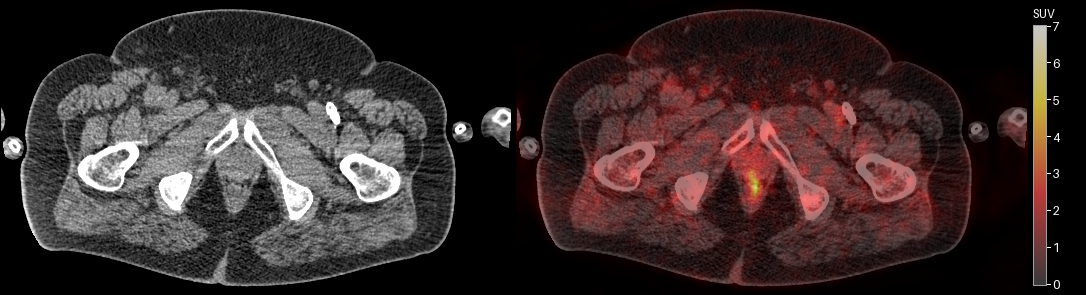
18F-FDG PET/CT, transverse slice; CT on the left, PET fused with CT on the right.
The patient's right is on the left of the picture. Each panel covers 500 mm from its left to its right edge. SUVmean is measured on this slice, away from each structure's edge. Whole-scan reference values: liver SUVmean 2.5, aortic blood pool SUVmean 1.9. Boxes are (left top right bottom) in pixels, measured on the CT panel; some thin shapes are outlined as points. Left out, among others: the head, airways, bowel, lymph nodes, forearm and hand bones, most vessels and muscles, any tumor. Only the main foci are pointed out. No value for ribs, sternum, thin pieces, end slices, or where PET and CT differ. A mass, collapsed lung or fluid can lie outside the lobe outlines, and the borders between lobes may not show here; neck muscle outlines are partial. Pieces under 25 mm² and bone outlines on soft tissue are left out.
Pelvic level.
| Structure | Location | Uptake |
|---|---|---|
| right femoral artery | (146 90 159 101) | - |
| right femoral vein | (163 93 176 104) | - |
| left gluteus maximus | (255 199 411 264) | SUVmean about 0.6 |
| right gluteus maximus | (61 188 202 250) | SUVmean about 0.8 |
| left iliopsoas | (343 125 367 150) | SUVmean about 1.0 |
| right iliopsoas | (114 108 142 136) | SUVmean about 0.8 |
| left ischium and pubic bone | outline 248,117 272,150 283,174 311,192 310,206 296,220 289,217 281,186 244,137 | SUVmean about 1.8 |
| right ischium | (158 171 192 210) | SUVmean about 1.4 |
| right pubic bone | (205 118 237 158) | SUVmean about 2.0 |
| left femur | (340 153 400 201) | SUVmean about 1.4 |
| right femur | (78 141 138 191) | SUVmean about 1.4 |
There is also increased uptake at (235 177 242 194) (peak SUV 6.1 in this picture), outside the named organs.